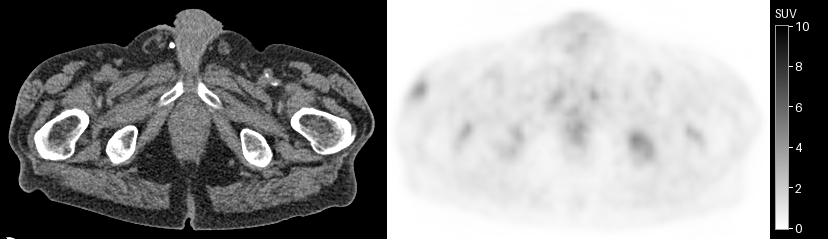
PET/CT with FDG, transverse slice; left: CT; right: PET, darker meaning more uptake.
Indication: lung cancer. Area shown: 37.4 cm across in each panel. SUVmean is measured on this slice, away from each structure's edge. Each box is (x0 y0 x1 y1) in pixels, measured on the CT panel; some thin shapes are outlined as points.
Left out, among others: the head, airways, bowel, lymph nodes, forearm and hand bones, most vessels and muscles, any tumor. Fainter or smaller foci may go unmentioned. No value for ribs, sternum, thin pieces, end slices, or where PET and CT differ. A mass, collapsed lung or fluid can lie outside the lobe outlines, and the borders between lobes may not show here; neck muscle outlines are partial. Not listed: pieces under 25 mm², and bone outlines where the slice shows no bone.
Pelvic level.
Left gluteus maximus (213 163 337 212): SUVmean 0.9. Right gluteus maximus, (44 163 167 207), SUVmean 1.0. The left iliopsoas is at (288 83 310 105), SUVmean 1.1. The right iliopsoas is at (65 82 92 105), SUVmean 1.2. The left ischium is at (241 128 272 167), SUVmean 3.1. Left pubic bone, (196 82 221 110), SUVmean 2.5. Right ischium, (107 125 137 162), SUVmean 1.9. Right pubic bone: (159 82 183 105). Left femur, (290 107 353 154), SUVmean 0.8. Right femur (34 109 88 159): SUVmean 1.0.